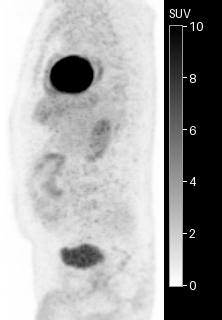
MIP of an FDG PET scan, lateral view, front of the body on the left, from the shoulders to the upper thighs; darker means more uptake.
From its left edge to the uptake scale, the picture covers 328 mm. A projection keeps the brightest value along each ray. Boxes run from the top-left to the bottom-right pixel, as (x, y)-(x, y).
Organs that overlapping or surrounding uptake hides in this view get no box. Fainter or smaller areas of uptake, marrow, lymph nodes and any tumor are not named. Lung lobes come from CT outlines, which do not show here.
| Structure | Location | Uptake |
|---|---|---|
| heart | (42, 53)-(105, 102) | peak above SUV 10, the top of the scale |
| urinary bladder | (56, 242)-(106, 270) | peak SUV 8.2 in this picture |
| kidney region | (81, 116)-(114, 165) | peak SUV 5.9 in this picture |
Further increased uptake at (45, 152)-(59, 159) and (49, 188)-(61, 195) (highest among them: peak SUV 5.1 in this picture) lies outside the named organs, though on this projection it may overlap them.